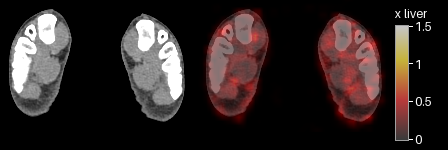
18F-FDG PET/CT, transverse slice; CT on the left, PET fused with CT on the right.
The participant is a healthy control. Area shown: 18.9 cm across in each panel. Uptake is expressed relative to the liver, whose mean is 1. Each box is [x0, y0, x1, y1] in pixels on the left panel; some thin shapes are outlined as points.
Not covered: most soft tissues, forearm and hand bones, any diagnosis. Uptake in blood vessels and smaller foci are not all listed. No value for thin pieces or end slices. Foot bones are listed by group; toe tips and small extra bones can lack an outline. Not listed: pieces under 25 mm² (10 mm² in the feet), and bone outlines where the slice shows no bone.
The slice passes through the ankles or feet.
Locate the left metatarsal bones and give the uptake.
At [136, 19, 181, 97]; mean uptake 0.2 times the liver's.
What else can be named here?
Right metatarsal bones: [12, 13, 56, 91]; mean uptake 0.1 times the liver's